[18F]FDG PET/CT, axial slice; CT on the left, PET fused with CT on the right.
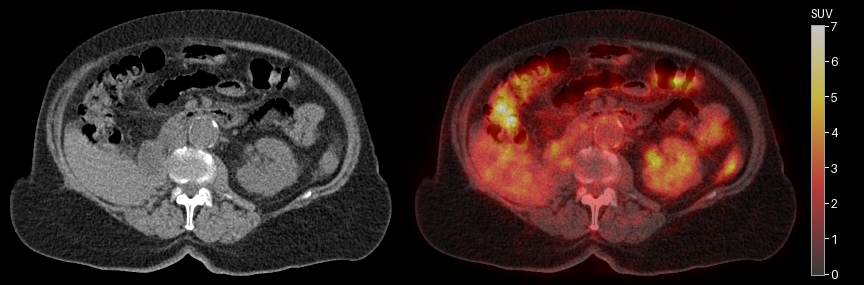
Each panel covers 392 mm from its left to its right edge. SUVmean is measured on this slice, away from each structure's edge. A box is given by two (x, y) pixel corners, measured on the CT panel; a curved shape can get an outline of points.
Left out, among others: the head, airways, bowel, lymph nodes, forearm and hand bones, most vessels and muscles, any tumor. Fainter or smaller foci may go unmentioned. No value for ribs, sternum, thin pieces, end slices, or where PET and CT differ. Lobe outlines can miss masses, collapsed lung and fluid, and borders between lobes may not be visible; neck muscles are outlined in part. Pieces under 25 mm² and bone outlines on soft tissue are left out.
The slice passes through the abdomen.
On this slice:
- Left kidney: (236, 137)-(297, 195); SUVmean about 3.3
- Liver: (64, 126)-(151, 204); SUVmean about 2.8
- Pancreas: (159, 129)-(163, 139)
- Stomach: (187, 46)-(225, 62); SUVmean about 1.1
- Aorta: (189, 117)-(218, 147); SUVmean about 2.3
- Inferior vena cava: (167, 131)-(186, 147)
- Left deep back muscles: (196, 200)-(254, 241); SUVmean about 1.0
- Right deep back muscles: (129, 202)-(183, 235); SUVmean about 1.0
- Left psoas: (216, 160)-(228, 187)
- Right psoas: (150, 165)-(165, 187)
- Vertebrae (parts of two levels): (176, 148)-(189, 155) and (193, 151)-(212, 165) and (170, 188)-(180, 201) and (199, 188)-(211, 205) and outline (178, 196) (185, 196) (190, 200) (193, 197) (202, 196) (202, 204) (196, 204) (192, 209) (191, 228) (186, 227) (187, 209) (185, 205) (176, 201)
On PET there is increased uptake at (242, 152)-(255, 166) and (275, 156)-(280, 162), in or next to the left kidney (highest among them: peak SUV 5.3 in this picture).
There is increased uptake outside the named organs at (265, 78)-(277, 86) and (320, 161)-(328, 172) (brightest of these: peak SUV 5.2 in this picture). Uptake is also increased at (88, 92)-(111, 129) (peak over SUV 7, where the scale ends).